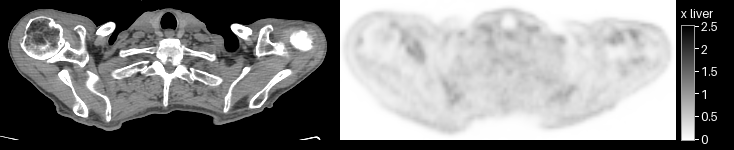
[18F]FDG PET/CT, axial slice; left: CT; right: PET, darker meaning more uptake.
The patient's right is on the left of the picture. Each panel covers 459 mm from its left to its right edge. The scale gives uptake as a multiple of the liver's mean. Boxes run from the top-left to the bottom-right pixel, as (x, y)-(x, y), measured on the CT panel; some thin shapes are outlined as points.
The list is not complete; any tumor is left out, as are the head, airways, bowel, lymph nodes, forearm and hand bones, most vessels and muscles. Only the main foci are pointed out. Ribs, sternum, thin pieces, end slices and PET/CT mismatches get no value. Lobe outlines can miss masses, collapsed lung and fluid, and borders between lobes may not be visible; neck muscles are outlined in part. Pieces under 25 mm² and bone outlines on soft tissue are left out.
The slice passes through the thoracic inlet.
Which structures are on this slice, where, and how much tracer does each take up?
Left thyroid lobe at (177, 20)-(185, 36). The right thyroid lobe is at (152, 17)-(161, 35). The left deep back muscles are at (171, 79)-(192, 100), mean uptake 0.4 times the liver's. Right deep back muscles (139, 76)-(162, 99): mean uptake 0.4 times the liver's. Left clavicle (231, 24)-(252, 39): mean uptake 0.2 times the liver's. Right clavicle, (96, 22)-(114, 36), mean uptake 0.3 times the liver's. Left humerus (288, 30)-(313, 53): mean uptake 0.5 times the liver's. Right humerus (21, 16)-(64, 59): mean uptake 0.3 times the liver's. Left scapula, (256, 25)-(288, 57) and outline (288, 69) (292, 70) (291, 73) (269, 88) (264, 101) (259, 106) (249, 106) (251, 99) (278, 72) and outline (245, 68) (249, 70) (237, 81) (237, 96) (232, 96) (230, 106) (225, 111) (225, 97) (231, 84) (240, 76), mean uptake 0.3 times the liver's. Right scapula outline (77, 26) (83, 27) (85, 31) (84, 49) (87, 56) (85, 63) (79, 67) (63, 60) (47, 61) (61, 49) (65, 42) (71, 48) (78, 48) (81, 45) and outline (85, 71) (90, 71) (99, 77) (97, 87) (107, 95) (110, 103) (108, 120) (105, 114) (106, 100) (91, 93) (84, 85) and outline (65, 68) (68, 70) (75, 92) (87, 108) (87, 116) (81, 116) (73, 109) (76, 103) (74, 94) (58, 75): mean uptake 0.5 times the liver's. Vertebrae (parts of three levels), (162, 39)-(178, 43) and (156, 44)-(182, 64) and outline (154, 62) (159, 62) (166, 74) (172, 74) (178, 65) (182, 65) (193, 78) (193, 82) (188, 82) (181, 77) (173, 77) (167, 88) (165, 106) (163, 104) (163, 77) (160, 74) (145, 75) (142, 73), mean uptake 0.6 times the liver's. Right ribs at (119, 49)-(154, 56) and (111, 61)-(147, 78). Left ribs at (185, 48)-(215, 60) and (191, 68)-(221, 85).